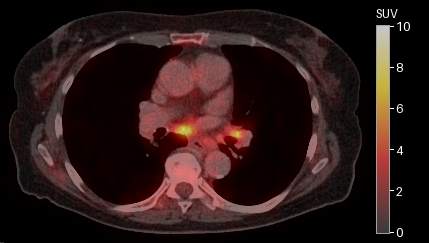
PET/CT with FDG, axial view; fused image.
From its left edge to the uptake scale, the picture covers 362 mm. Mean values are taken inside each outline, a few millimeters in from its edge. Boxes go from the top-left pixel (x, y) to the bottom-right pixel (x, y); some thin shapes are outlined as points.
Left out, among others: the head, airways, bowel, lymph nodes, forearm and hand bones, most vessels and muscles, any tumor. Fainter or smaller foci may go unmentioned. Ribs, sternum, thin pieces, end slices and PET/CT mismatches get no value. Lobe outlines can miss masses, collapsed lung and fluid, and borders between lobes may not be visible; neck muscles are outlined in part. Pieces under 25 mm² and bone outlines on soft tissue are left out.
The slice passes through the chest.
Structures:
- Left lower lobe: (214, 126) to (310, 205); SUVmean 0.4
- Right lower lobe: (71, 130) to (179, 203); SUVmean 0.5
- Right middle lobe: (133, 117) to (138, 126)
- Left upper lobe: (222, 46) to (310, 136); SUVmean 0.4
- Right upper lobe: (63, 44) to (181, 157); SUVmean 0.3
- Aorta: (159, 60) to (193, 96) and (204, 150) to (230, 177); SUVmean 1.6
- Pulmonary artery: (196, 55) to (229, 92) and (142, 109) to (175, 131) and (240, 132) to (252, 146); SUVmean 1.6
- Left deep back muscles: (188, 203) to (226, 220); SUVmean 0.9
- Right deep back muscles: (148, 203) to (179, 220); SUVmean 1.1
- Left scapula: (313, 159) to (326, 173)
- Right scapula: (39, 145) to (52, 164)
- Sternum: (170, 33) to (204, 43)
- Vertebrae (parts of two levels): (165, 153) to (213, 208) and (179, 201) to (190, 211)
- Right ribs: (90, 43) to (115, 57) and (62, 77) to (72, 92) and (56, 115) to (61, 139) and (67, 163) to (84, 192) and outline (165, 178) (168, 180) (167, 188) (149, 208) (130, 209) (129, 211) (116, 208) (146, 200) (158, 190)
- Left ribs: (251, 38) to (270, 48) and (297, 66) to (309, 80) and (311, 98) to (318, 112) and (307, 135) to (315, 160) and outline (200, 178) (221, 198) (240, 206) (256, 206) (280, 197) (282, 193) (286, 194) (264, 211) (251, 213) (231, 210) (215, 204) (201, 188)
An area of increased uptake lies in the chest, left of the midline, next to the pulmonary artery, covering (169, 118) to (243, 146); peak SUV 7.9 in this picture.